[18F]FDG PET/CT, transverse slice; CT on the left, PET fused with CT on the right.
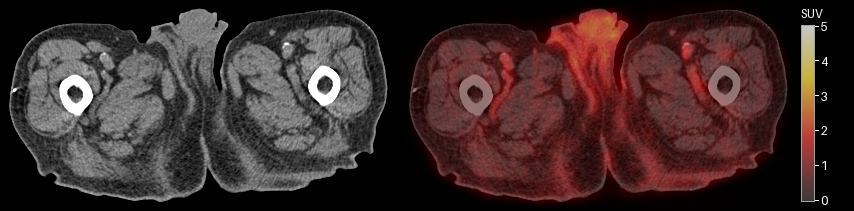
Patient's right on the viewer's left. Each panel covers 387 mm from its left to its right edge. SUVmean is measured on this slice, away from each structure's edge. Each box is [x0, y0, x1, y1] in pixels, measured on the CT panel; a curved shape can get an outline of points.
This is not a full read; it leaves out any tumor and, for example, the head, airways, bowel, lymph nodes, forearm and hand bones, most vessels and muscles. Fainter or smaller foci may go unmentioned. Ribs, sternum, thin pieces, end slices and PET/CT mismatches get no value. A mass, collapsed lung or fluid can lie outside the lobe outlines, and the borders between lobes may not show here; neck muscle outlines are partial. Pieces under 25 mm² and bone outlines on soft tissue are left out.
Level of the upper thighs, below the pelvic bones.
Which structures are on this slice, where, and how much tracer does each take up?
| Structure | Location | Uptake |
|---|---|---|
| left gluteus maximus | [317, 132, 340, 152] | SUVmean 0.8 |
| right gluteus maximus | [70, 142, 123, 174] | SUVmean 0.8 |
| left femur | [308, 65, 340, 105] | SUVmean 0.4 |
| right femur | [59, 75, 92, 114] | SUVmean 0.5 |